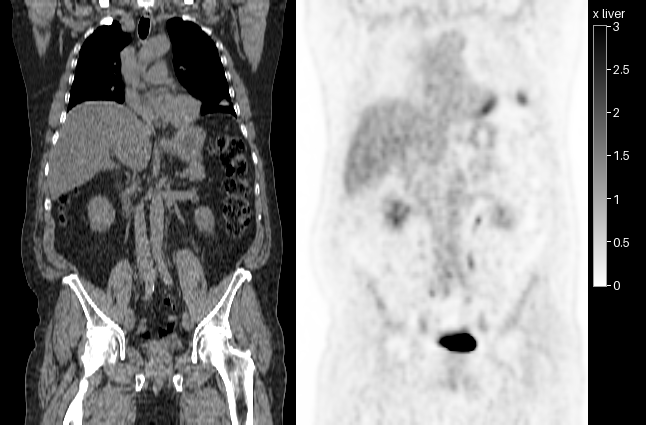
PET/CT with FDG, coronal view; CT on the left, PET in inverted gray scale on the right.
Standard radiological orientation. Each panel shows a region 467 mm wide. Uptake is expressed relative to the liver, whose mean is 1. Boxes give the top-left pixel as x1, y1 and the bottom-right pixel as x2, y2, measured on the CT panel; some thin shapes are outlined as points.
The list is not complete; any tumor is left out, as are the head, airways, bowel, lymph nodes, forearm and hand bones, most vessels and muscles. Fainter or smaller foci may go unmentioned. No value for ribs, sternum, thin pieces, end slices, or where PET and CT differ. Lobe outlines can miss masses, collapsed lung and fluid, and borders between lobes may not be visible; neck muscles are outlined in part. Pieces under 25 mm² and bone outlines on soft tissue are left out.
The plane lies in the middle of the trunk.
Urinary bladder, x1=141 y1=337 x2=181 y2=352, peak over 3 x liver, where the scale ends. Left kidney, x1=195 y1=206 x2=212 y2=230, mean uptake 1.1 times the liver's. Right kidney, x1=88 y1=197 x2=114 y2=230, mean uptake 1.4 times the liver's. The liver is at x1=48 y1=103 x2=152 y2=199, mean uptake on this slice 1.0 times the whole liver's mean. Left lower lobe: x1=233 y1=112 x2=235 y2=115. Right lower lobe: x1=68 y1=106 x2=71 y2=108. Right middle lobe x1=69 y1=81 x2=124 y2=105: mean uptake 0.3 times the liver's. The left upper lobe is at x1=167 y1=19 x2=234 y2=111, mean uptake 0.3 times the liver's outside the focus. Right upper lobe x1=74 y1=22 x2=128 y2=83: mean uptake 0.3 times the liver's. The pancreas is at x1=185 y1=162 x2=204 y2=180 and x1=126 y1=178 x2=139 y2=196, mean uptake 0.4 times the liver's. Stomach x1=164 y1=125 x2=205 y2=165: mean uptake 0.6 times the liver's. Myocardium outline 176,94 191,94 192,97 199,100 199,115 188,127 169,127 168,124 164,124 163,119 168,119 169,122 183,122 184,119 188,119 191,115 191,106 188,100 178,99: mean uptake 1.1 times the liver's. Left atrium at x1=158 y1=94 x2=173 y2=115. The right atrium is at x1=125 y1=94 x2=155 y2=121, mean uptake 0.8 times the liver's. Left ventricle, x1=164 y1=97 x2=190 y2=121, mean uptake 1.0 times the liver's. Aorta, x1=150 y1=194 x2=163 y2=258 and x1=139 y1=37 x2=169 y2=68 and x1=138 y1=84 x2=144 y2=86, mean uptake 0.8 times the liver's. Left common iliac artery: x1=158 y1=262 x2=171 y2=283. Left iliac artery at x1=182 y1=312 x2=188 y2=318. The right iliac artery is at x1=145 y1=272 x2=153 y2=293 and x1=125 y1=309 x2=130 y2=318. Left iliac vein: x1=182 y1=319 x2=192 y2=330. Right iliac vein at x1=124 y1=316 x2=133 y2=330. The right common iliac vein is at x1=140 y1=269 x2=146 y2=280. Inferior vena cava: x1=135 y1=206 x2=150 y2=258 and x1=146 y1=122 x2=152 y2=130. The portal and splenic vein is at x1=113 y1=147 x2=132 y2=165 and x1=179 y1=172 x2=187 y2=177. The pulmonary artery is at x1=144 y1=62 x2=166 y2=83, mean uptake 0.9 times the liver's. Left gluteus medius x1=241 y1=281 x2=267 y2=349: mean uptake 0.4 times the liver's. Right gluteus medius, x1=52 y1=294 x2=69 y2=343, mean uptake 0.3 times the liver's. Left gluteus minimus x1=230 y1=294 x2=246 y2=346: mean uptake 0.4 times the liver's. Right gluteus minimus, x1=69 y1=291 x2=83 y2=340, mean uptake 0.3 times the liver's. Left iliopsoas, x1=177 y1=250 x2=232 y2=321, mean uptake 0.3 times the liver's. Right iliopsoas, x1=82 y1=262 x2=130 y2=324, mean uptake 0.3 times the liver's. The left ilium and acetabulum are at outline 238,269 249,272 251,277 249,280 245,277 233,294 227,316 230,336 226,336 225,340 224,336 209,336 208,340 205,340 196,350 196,361 192,361 194,331 200,322 206,319 210,312 216,308 222,297 225,296 233,280 233,275 236,274, mean uptake 0.6 times the liver's. The left inferior pubic (ischiopubic) ramus is at x1=172 y1=375 x2=182 y2=390. Right ilium and acetabulum, outline 67,275 76,275 91,302 100,309 106,319 110,319 114,325 118,325 124,337 124,358 121,358 120,347 116,343 112,343 111,340 90,340 90,337 87,336 87,316 79,297 69,283 63,283 63,278 66,278, mean uptake 0.5 times the liver's. Right inferior pubic (ischiopubic) ramus: x1=136 y1=375 x2=144 y2=390. Left clavicle at x1=185 y1=0 x2=192 y2=2. Right clavicle at x1=100 y1=0 x2=108 y2=5. Left femur, x1=199 y1=331 x2=254 y2=424, mean uptake 0.3 times the liver's. Right femur outline 92,334 111,334 114,337 115,361 104,361 103,365 100,365 97,371 94,371 88,378 86,390 81,400 81,424 63,424 70,403 79,393 79,387 84,377 81,356 88,337 91,337: mean uptake 0.3 times the liver's. The vertebra is at x1=141 y1=0 x2=152 y2=5. Right ribs at x1=101 y1=19 x2=111 y2=24 and x1=85 y1=28 x2=91 y2=36 and x1=74 y1=44 x2=79 y2=52 and x1=72 y1=59 x2=75 y2=68 and x1=69 y1=75 x2=72 y2=83 and x1=65 y1=94 x2=68 y2=102 and x1=61 y1=112 x2=64 y2=121 and x1=53 y1=131 x2=57 y2=143 and x1=45 y1=166 x2=47 y2=174 and x1=45 y1=200 x2=48 y2=202. The left ribs are at x1=183 y1=16 x2=193 y2=21 and x1=202 y1=28 x2=210 y2=33 and x1=216 y1=44 x2=222 y2=49 and x1=221 y1=56 x2=226 y2=65 and x1=225 y1=72 x2=229 y2=80 and x1=230 y1=87 x2=233 y2=96 and x1=235 y1=103 x2=239 y2=115 and x1=241 y1=125 x2=246 y2=136 and x1=253 y1=153 x2=257 y2=161 and x1=255 y1=184 x2=258 y2=193.
Focal uptake at the edge of the left upper lobe, at x1=222 y1=94 x2=229 y2=102: peak uptake 1.7 times the liver's mean.